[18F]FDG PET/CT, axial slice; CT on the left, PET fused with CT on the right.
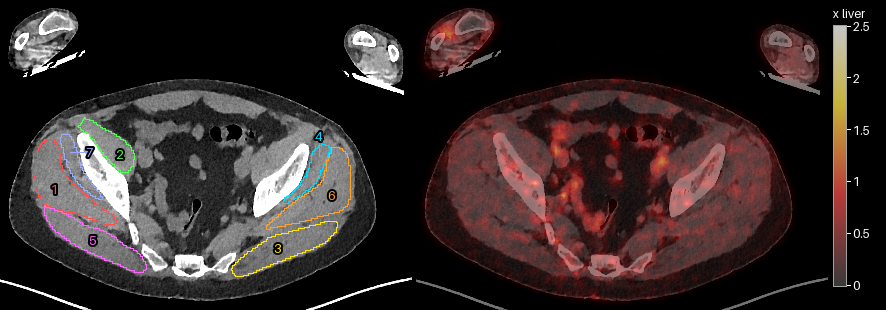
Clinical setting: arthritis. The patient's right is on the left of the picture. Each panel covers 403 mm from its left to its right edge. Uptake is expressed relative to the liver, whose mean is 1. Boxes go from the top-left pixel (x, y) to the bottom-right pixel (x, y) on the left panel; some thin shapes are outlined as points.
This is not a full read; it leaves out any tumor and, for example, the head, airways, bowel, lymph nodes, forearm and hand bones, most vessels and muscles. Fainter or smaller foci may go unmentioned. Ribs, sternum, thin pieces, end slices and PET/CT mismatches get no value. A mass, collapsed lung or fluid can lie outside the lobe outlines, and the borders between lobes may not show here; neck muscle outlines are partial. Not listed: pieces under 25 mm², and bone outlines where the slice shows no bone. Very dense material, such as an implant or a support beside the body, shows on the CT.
Pelvis.
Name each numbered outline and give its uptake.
1: right gluteus medius, about 0.3 x liver
2: right iliopsoas muscle, about 0.3 x liver
3: left gluteus maximus, about 0.2 x liver
4: left gluteus minimus, about 0.3 x liver
5: right gluteus maximus, about 0.3 x liver
6: left gluteus medius, about 0.3 x liver
7: right gluteus minimus, about 0.3 x liver
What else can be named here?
Left external iliac artery: (243, 145) to (253, 156)
Right external iliac artery: (135, 140) to (143, 150)
Left external iliac vein: (235, 156) to (248, 176); about 1.0 x liver
Right external iliac vein: (138, 148) to (151, 167)
Left iliopsoas muscle: (249, 127) to (310, 176); about 0.3 x liver
Left iliac bone: (255, 144) to (307, 215); about 0.5 x liver
Right iliac bone: (76, 133) to (128, 214) and (132, 230) to (137, 241); about 0.5 x liver
Sacrum: (142, 247) to (234, 278); about 0.5 x liver